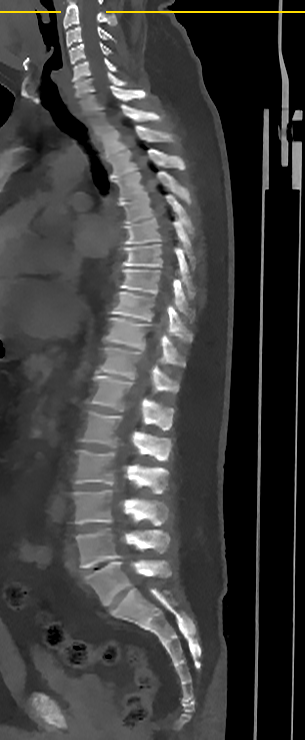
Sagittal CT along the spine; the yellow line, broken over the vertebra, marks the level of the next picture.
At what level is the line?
The line crosses the C2 vertebral body.
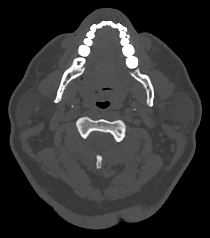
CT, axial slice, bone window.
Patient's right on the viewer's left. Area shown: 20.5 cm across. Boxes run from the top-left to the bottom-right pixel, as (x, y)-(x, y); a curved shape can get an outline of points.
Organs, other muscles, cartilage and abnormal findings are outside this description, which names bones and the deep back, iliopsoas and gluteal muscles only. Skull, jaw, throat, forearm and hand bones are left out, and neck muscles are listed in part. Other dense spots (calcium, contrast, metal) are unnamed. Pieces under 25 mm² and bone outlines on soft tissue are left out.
Structures:
- C2 vertebra: outline (79, 119) (90, 122) (103, 119) (123, 122) (126, 126) (124, 130) (115, 129) (123, 134) (123, 141) (118, 145) (110, 133) (90, 131) (87, 134) (89, 148) (104, 154) (101, 160) (103, 168) (96, 170) (96, 160) (79, 136) (76, 127)